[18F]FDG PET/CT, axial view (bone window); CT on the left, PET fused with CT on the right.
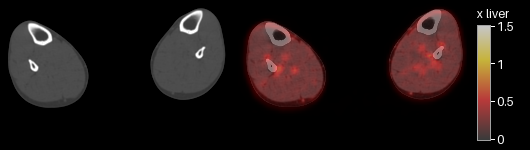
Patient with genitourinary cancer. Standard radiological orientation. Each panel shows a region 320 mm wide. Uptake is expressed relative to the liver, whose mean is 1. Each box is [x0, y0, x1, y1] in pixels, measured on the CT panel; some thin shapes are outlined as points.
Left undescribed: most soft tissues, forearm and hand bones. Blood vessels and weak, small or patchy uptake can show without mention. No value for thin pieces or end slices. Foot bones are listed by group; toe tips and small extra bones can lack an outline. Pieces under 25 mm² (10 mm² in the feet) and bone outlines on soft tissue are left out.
Lower legs.
The left fibula is at [195, 46, 205, 58]. Right fibula at [29, 59, 38, 71]. Left tibia, [179, 9, 202, 34], mean uptake 0.1 times the liver's. Right tibia, [27, 22, 52, 45], mean uptake 0.1 times the liver's.